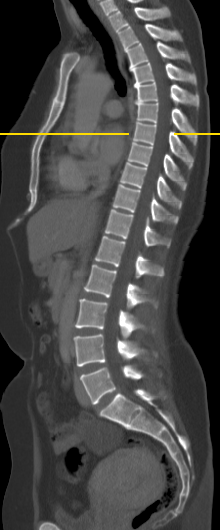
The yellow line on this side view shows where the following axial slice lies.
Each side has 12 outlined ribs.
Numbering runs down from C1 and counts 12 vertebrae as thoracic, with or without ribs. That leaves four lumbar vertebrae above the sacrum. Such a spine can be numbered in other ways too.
Level: T7.
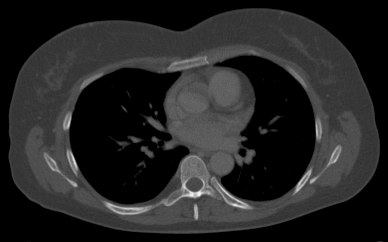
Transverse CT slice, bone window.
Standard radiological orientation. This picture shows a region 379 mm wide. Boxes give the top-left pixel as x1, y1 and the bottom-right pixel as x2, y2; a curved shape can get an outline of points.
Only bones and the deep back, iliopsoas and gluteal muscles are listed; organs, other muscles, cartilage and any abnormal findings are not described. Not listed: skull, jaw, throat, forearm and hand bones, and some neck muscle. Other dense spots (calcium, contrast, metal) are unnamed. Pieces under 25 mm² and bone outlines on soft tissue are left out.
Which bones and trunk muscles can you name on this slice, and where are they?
Labeled structures:
- Part of T6: x1=193 y1=204 x2=197 y2=219
- T7 vertebra: outline 189,155 196,155 203,161 209,175 208,185 217,196 183,196 166,205 167,197 181,188 181,163
- Left 4th rib: x1=289 y1=69 x2=305 y2=86
- Left 5th rib: x1=315 y1=118 x2=320 y2=140
- Left 6th rib: x1=294 y1=169 x2=311 y2=194
- Left 7th rib: outline 212,177 230,195 248,204 251,208 241,208 225,201 211,184
- Right 4th rib: x1=80 y1=73 x2=102 y2=89
- Right 5th rib: x1=63 y1=112 x2=71 y2=129
- Right 6th rib: x1=67 y1=150 x2=77 y2=176
- Right 7th rib: outline 165,197 163,203 136,214 120,214 106,205 109,203 120,207 143,207
- Sternum: x1=170 y1=57 x2=207 y2=71
- Left scapula: x1=310 y1=145 x2=341 y2=182
- Right scapula: x1=44 y1=154 x2=76 y2=186
- Left deep back muscles: x1=200 y1=198 x2=231 y2=217
- Right deep back muscles: x1=158 y1=200 x2=191 y2=219